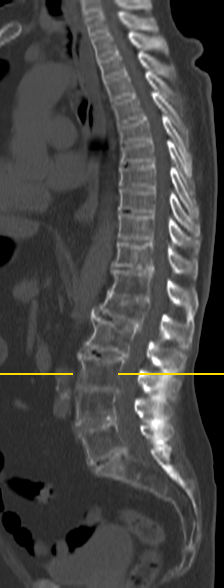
Sagittal CT along the spine; the yellow line, broken over the vertebra, marks the level of the next picture.
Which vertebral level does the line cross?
The line crosses the L3 vertebral body.
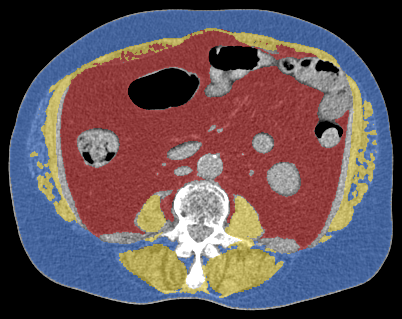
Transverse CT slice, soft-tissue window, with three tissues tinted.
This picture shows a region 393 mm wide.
Tissue areas on this L3 slice:
Yellow: skeletal muscle, 126 cm²
Red: visceral fat, 325 cm²
Blue: subcutaneous fat, 295 cm²